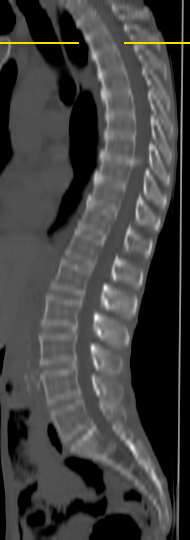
Sagittal CT along the spine; the yellow line, broken over the vertebra, marks the level of the next picture.
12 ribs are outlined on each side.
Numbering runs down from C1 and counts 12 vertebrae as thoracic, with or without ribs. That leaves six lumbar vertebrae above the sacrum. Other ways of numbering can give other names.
The line runs through the body of T4.
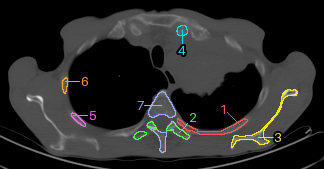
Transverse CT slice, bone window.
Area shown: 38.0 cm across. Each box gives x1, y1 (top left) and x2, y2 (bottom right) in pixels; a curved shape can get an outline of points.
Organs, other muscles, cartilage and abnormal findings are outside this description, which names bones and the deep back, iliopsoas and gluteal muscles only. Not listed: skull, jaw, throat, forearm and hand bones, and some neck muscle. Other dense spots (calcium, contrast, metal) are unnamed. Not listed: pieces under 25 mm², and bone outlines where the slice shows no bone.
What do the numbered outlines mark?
1: left rib 5
2: T5
3: left scapula
4: left clavicle
5: right rib 4
6: right rib 3
7: T4
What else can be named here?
Left rib 1: x1=193 y1=29 x2=208 y2=40
Left rib 2: x1=226 y1=38 x2=241 y2=51
Left rib 3: x1=256 y1=62 x2=264 y2=75
Left rib 4: x1=258 y1=89 x2=267 y2=105
Right rib 1: x1=109 y1=27 x2=122 y2=37
Right rib 2: x1=77 y1=39 x2=93 y2=53
Right rib 5: x1=115 y1=122 x2=142 y2=135
Sternum: x1=136 y1=14 x2=183 y2=26
Right clavicle: x1=128 y1=22 x2=142 y2=35
Right scapula: outline 28,94 38,94 43,98 45,113 60,130 94,137 98,148 92,142 73,138 67,138 61,149 52,148 50,145 57,139 57,132 44,116 40,105 26,98
Left paraspinal muscles: x1=167 y1=136 x2=186 y2=149
Right paraspinal muscles: x1=135 y1=135 x2=157 y2=150